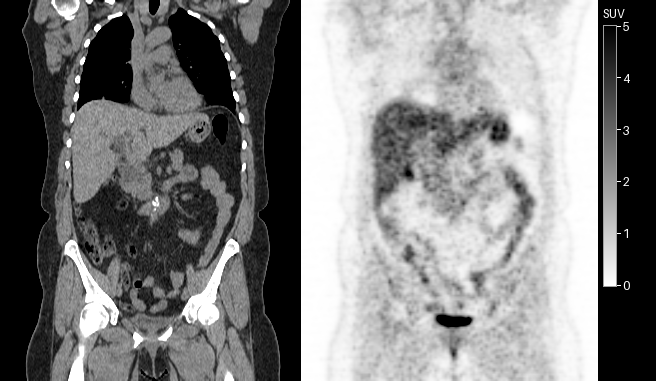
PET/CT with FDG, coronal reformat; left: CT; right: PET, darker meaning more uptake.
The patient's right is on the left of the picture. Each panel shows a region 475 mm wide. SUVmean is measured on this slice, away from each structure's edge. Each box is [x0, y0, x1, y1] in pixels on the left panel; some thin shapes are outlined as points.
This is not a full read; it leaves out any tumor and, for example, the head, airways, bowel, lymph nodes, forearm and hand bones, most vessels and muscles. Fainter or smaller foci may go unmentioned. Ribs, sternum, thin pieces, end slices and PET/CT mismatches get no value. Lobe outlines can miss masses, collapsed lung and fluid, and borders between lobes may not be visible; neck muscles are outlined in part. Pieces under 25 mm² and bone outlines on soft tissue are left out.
The plane lies in the middle of the trunk.
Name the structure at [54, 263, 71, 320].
Right gluteus medius, SUVmean about 1.0.
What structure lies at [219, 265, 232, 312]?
Left gluteus minimus, SUVmean about 1.3.
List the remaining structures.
Urinary bladder: [131, 313, 171, 327]; peak over SUV 5, where the scale ends
Right pubic bone: [133, 332, 142, 346]
Myocardium: outline 176,77 189,79 198,90 201,96 201,104 195,110 191,112 168,112 161,106 161,101 163,101 168,107 187,109 196,102 192,90 186,83 173,82; SUVmean about 1.1
Left femur: [197, 304, 218, 326] and [224, 372, 233, 380]; SUVmean about 1.1
Right atrium: [131, 81, 155, 110]; SUVmean about 1.4
Left external iliac or femoral vein: [180, 291, 187, 299]
Left upper lobe: [168, 9, 228, 93]; SUVmean about 0.7
Left ribs: [187, 11, 198, 18] and [208, 21, 213, 27] and [219, 34, 223, 42] and [225, 53, 228, 59] and [230, 71, 234, 78] and [233, 92, 238, 100] and [239, 113, 242, 123] and [243, 141, 245, 149] and [241, 163, 245, 170]
Left gluteus medius: [229, 253, 245, 309]; SUVmean about 1.1
Right iliopsoas: [84, 257, 118, 296] and [84, 342, 88, 348]; SUVmean about 1.2
Stomach: [187, 114, 210, 142]; SUVmean about 3.7
Liver: [71, 99, 201, 202]; SUVmean about 3.2
Right ribs: [108, 13, 121, 20] and [94, 24, 99, 31] and [84, 39, 88, 46] and [80, 56, 83, 65] and [75, 75, 79, 83] and [73, 92, 77, 100] and [70, 113, 73, 121] and [67, 139, 69, 147] and [65, 161, 67, 168]
Left external iliac artery: [183, 287, 187, 290]
Left humerus: [236, 0, 248, 1]
Right lower lobe: [78, 96, 100, 108] and [105, 98, 122, 102]
Left atrium: [158, 81, 170, 98]
Left ventricle: [162, 83, 195, 108]; SUVmean about 1.4
Right external iliac vein: [115, 287, 121, 296]
Right scapula: [64, 15, 74, 20] and [86, 0, 91, 3]
Right gluteus minimus: [71, 263, 81, 305]; SUVmean about 1.3
Inferior vena cava: [144, 109, 149, 113]
Right external iliac artery: [117, 282, 120, 286]
Right clavicle: [106, 0, 113, 3]
Right middle lobe: [79, 71, 130, 100]; SUVmean about 0.7
Right femur: [79, 304, 108, 339] and [68, 343, 83, 380]; SUVmean about 1.3
Left iliopsoas: outline 221,250 219,264 212,272 210,279 202,290 191,294 187,288 187,267 191,267 194,270 206,268 and [210, 319, 224, 346]; SUVmean about 1.4
Right ilium and acetabulum: outline 68,240 74,240 81,262 85,265 89,275 100,290 112,300 114,307 118,310 118,318 114,324 110,322 111,315 108,311 106,312 99,305 87,305 86,287 82,282 79,268 70,255 64,252; SUVmean about 1.5
Pancreas: [128, 169, 149, 196] and [170, 150, 182, 170]; SUVmean about 2.2
Pulmonary artery: [150, 45, 170, 63]; SUVmean about 1.8
Right upper lobe: [82, 15, 132, 74]; SUVmean about 0.7
Right thyroid lobe: [140, 0, 147, 14]; SUVmean about 1.8
Right humerus: [52, 0, 78, 16]; SUVmean about 1.1
Left ilium and acetabulum: outline 229,238 237,242 238,250 230,254 224,261 219,281 216,285 214,299 201,303 195,312 195,320 188,322 180,315 189,298 199,295 206,288 213,272 220,264 225,244; SUVmean about 1.7
Left thyroid lobe: [158, 0, 168, 14]; SUVmean about 1.9
Left lower lobe: [204, 77, 234, 112]; SUVmean about 0.5
Aorta: [145, 28, 170, 50] and [152, 195, 158, 219] and [145, 62, 152, 76]; SUVmean about 1.5
Portal and splenic vein: outline 125,137 130,137 127,145 132,157 138,161 141,167 139,170 131,166 122,151 and [166, 167, 170, 172]
Left pubic bone: [158, 327, 171, 341]